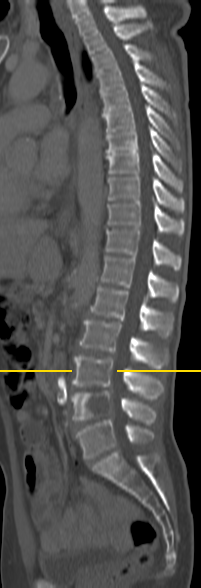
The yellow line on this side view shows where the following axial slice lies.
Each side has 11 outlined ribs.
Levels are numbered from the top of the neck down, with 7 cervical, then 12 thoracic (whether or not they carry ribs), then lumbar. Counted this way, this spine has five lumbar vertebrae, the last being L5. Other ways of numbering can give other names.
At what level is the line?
The slice is at L3.
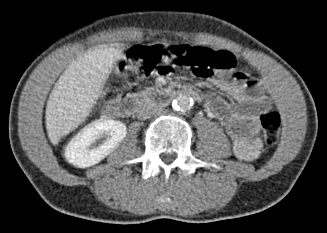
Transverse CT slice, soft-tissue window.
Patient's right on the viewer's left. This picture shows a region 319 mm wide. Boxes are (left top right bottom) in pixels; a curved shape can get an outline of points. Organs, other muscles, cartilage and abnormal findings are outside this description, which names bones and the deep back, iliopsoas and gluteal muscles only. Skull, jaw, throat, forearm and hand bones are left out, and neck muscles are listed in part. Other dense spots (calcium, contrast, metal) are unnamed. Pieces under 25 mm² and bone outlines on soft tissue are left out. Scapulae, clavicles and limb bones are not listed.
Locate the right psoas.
At (112 125 139 161).
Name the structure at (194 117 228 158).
Left psoas.
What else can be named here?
Part of L2: (152 167 157 174)
Left deep back muscles: (172 170 233 212)
L3 vertebra: (126 116 209 178)
Right deep back muscles: (96 170 161 212)